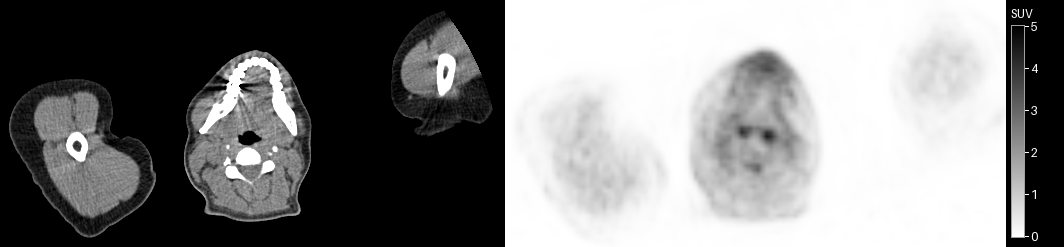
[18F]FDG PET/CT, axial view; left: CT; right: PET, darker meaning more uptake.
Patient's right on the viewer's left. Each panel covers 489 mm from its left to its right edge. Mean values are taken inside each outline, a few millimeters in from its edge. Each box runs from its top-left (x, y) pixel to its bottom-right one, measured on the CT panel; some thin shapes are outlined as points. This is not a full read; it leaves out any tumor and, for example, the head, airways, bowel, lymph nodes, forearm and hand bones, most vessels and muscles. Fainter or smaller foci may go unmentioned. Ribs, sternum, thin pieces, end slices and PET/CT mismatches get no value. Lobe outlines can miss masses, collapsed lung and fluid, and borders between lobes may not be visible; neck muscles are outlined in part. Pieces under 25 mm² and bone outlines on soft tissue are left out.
Level of the middle cervical spine.
Anatomy and uptake:
- Left humerus: (437, 53) to (454, 94); SUVmean 0.7
- Right humerus: (66, 131) to (87, 161); SUVmean 1.0
- Cervical vertebra: (237, 149) to (259, 165) and (224, 158) to (229, 165) and (263, 163) to (272, 172) and (226, 167) to (243, 178); SUVmean 1.9
A focus of increased uptake lies at the level of the middle of the neck, left of the midline, in front of the spine, at (258, 131) to (268, 140); peak SUV 4.5 in this picture. There is a focus of increased uptake at the level of the middle of the neck, right of the midline, in front of the spine (peak SUV 4.1 in this picture), at (234, 127) to (242, 135). There is a focus of increased uptake at the level of the middle of the neck, over 4 cm in front of the spine (peak SUV 3.5 in this picture), at (258, 65) to (266, 70).